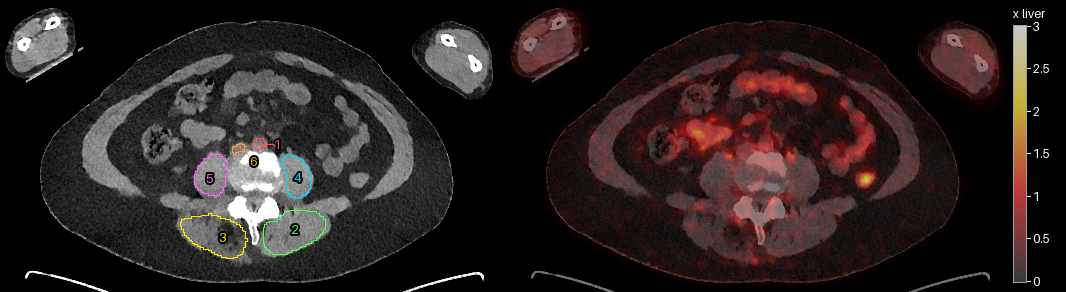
[18F]FDG PET/CT, axial slice; left: CT; right: fused PET/CT.
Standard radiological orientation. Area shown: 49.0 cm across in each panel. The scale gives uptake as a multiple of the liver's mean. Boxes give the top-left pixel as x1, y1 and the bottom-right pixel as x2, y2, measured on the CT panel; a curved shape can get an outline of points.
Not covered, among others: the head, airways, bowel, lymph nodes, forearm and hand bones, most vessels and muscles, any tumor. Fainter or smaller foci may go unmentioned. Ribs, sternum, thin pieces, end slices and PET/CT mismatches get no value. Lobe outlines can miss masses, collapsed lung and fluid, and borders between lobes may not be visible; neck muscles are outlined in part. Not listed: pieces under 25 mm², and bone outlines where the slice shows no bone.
Abdominal level.
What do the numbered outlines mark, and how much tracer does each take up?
1: aorta
2: left deep back muscles, mean uptake 0.2 times the liver's
3: right deep back muscles, mean uptake 0.2 times the liver's
4: left psoas, mean uptake 0.2 times the liver's
5: right psoas, mean uptake 0.2 times the liver's
6: inferior vena cava
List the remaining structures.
Vertebrae (parts of two levels): x1=243 y1=151 x2=279 y2=173 and x1=260 y1=184 x2=271 y2=190 and x1=241 y1=185 x2=253 y2=190 and x1=228 y1=196 x2=245 y2=214 and x1=266 y1=198 x2=277 y2=217 and outline 240,202 243,202 249,213 256,213 264,202 274,213 274,217 257,222 259,237 256,244 252,243 248,221 232,215 235,205; mean uptake 0.5 times the liver's